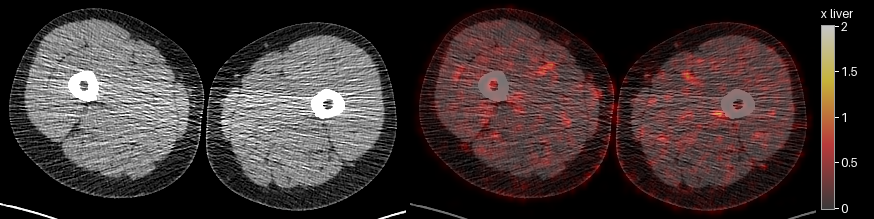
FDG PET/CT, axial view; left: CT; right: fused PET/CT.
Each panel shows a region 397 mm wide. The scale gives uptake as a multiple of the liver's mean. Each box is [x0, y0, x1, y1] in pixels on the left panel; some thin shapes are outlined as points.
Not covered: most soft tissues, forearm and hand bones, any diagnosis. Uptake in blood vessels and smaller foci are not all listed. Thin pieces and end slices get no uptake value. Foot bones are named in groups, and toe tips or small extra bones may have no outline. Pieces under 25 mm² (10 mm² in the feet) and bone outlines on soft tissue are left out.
The slice passes through the thighs.
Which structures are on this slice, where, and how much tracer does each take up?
The left femur is at [310, 89, 344, 118], mean uptake 0.1 times the liver's. Right femur [68, 70, 99, 101]: mean uptake 0.2 times the liver's.